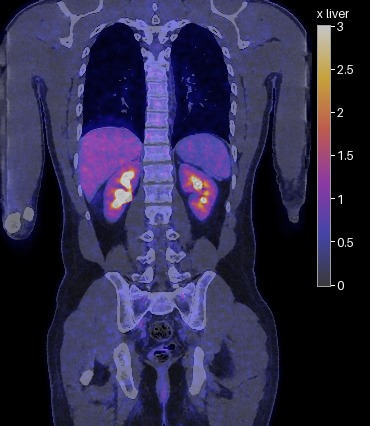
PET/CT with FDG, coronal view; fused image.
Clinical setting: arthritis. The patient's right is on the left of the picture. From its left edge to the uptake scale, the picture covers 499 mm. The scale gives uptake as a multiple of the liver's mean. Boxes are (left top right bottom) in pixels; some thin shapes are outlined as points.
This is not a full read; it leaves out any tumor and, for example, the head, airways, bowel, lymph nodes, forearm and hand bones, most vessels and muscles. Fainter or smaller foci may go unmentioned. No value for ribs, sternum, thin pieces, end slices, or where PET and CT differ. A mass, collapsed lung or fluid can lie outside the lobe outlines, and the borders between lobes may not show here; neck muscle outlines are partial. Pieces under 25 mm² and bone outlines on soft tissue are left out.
The plane lies in the back part of the trunk.
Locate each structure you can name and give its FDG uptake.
Left kidney (179 162 217 219): mean uptake 1.3 times the liver's. Right kidney, (103 161 139 221), mean uptake 1.9 times the liver's. Liver (79 126 140 200): mean uptake on this slice 1.0 times the whole liver's mean. The left lower lobe is at (171 51 229 145), mean uptake 0.3 times the liver's. Right lower lobe, (81 52 145 139), mean uptake 0.3 times the liver's. Left upper lobe, (172 22 230 93), mean uptake 0.2 times the liver's. The right upper lobe is at (86 22 139 70), mean uptake 0.2 times the liver's. The spleen is at (175 132 230 176), mean uptake 0.7 times the liver's. Left deep back muscles, (157 0 177 23), mean uptake 0.4 times the liver's. Right deep back muscles, (133 0 152 23), mean uptake 0.4 times the liver's. Left gluteus maximus (208 306 264 425): mean uptake 0.2 times the liver's. Right gluteus maximus, (68 385 111 425) and (63 314 79 376), mean uptake 0.2 times the liver's. Left gluteus medius, (207 276 231 344), mean uptake 0.2 times the liver's. Right gluteus medius (77 276 114 361): mean uptake 0.3 times the liver's. Left psoas, (173 191 187 230), mean uptake 0.2 times the liver's. Right psoas, (127 187 142 233), mean uptake 0.2 times the liver's. The left ilium is at (188 270 214 329), mean uptake 0.5 times the liver's. The left hip bone is at (189 346 206 394), mean uptake 0.3 times the liver's. Right ilium (105 270 134 331): mean uptake 0.4 times the liver's. The right hip bone is at (113 341 137 398), mean uptake 0.3 times the liver's. The sacrum is at (129 281 195 323), mean uptake 0.5 times the liver's. Right femur at (80 370 92 384). Right humerus at (23 206 31 219). The left scapula is at outline 210,0 212,0 212,3 219,11 224,12 225,14 231,14 232,12 238,9 238,7 243,3 244,0 246,1 245,5 242,7 242,9 237,11 237,14 234,17 235,25 237,26 238,30 238,35 241,39 247,39 248,40 248,44 244,46 243,48 239,48 238,46 238,32 236,31 236,27 233,22 228,18 226,18 224,15 219,14 216,11 212,10 210,5. The right scapula is at outline 60,0 64,1 69,10 76,14 94,9 99,1 102,0 100,9 82,14 74,22 72,41 69,46 63,44 60,39 70,33 70,19 58,5, mean uptake 0.3 times the liver's. Vertebrae (parts of 17 levels), (152 2 156 9) and (152 15 159 21) and (135 19 174 33) and (142 34 151 43) and (158 34 167 41) and (146 50 165 64) and (146 66 167 79) and (147 81 167 94) and (147 96 167 110) and (145 112 167 125) and (144 127 168 141) and (143 145 170 160) and (143 164 172 180) and (143 184 172 201) and (145 205 171 223) and (140 229 153 240) and (166 229 179 239) and (166 246 184 261) and (136 247 153 261) and (132 266 151 280) and (168 266 189 280), mean uptake 0.6 times the liver's. Right ribs: (119 19 134 25) and (90 24 103 38) and (135 34 140 40) and (82 47 88 56) and (141 49 145 56) and (144 62 146 70) and (80 65 84 75) and (77 84 82 96) and (77 104 81 115) and (77 124 81 140) and (74 154 76 168) and (77 186 81 195) and (85 212 89 219). Left ribs: (175 19 187 26) and (209 26 220 38) and (170 34 176 40) and (222 46 229 56) and (165 47 170 58) and (166 61 168 69) and (227 65 232 75) and (230 84 235 94) and (230 102 235 114) and (230 121 234 135) and (232 145 235 159) and (232 175 234 189) and (226 201 229 211).
Increased uptake in or close to the left kidney lies at (189 175 201 190), (197 197 206 206) and (204 191 208 194); brightest of these: peak over 3 x liver, where the scale ends. Increased uptake in or close to the right kidney lies at (111 170 133 208); peak over 3 x liver, where the scale ends.